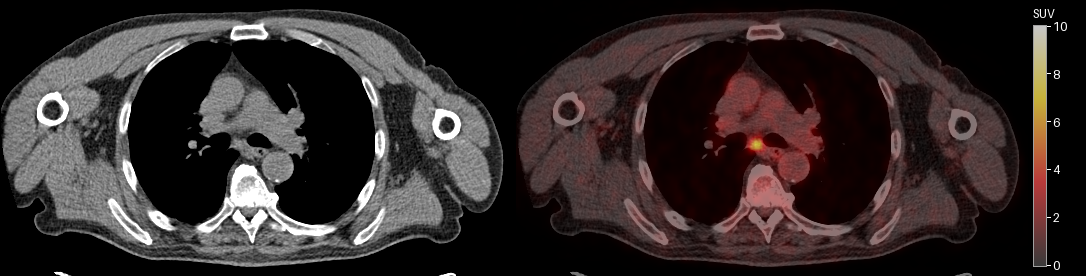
PET/CT with FDG, transverse slice; left: CT; right: fused PET/CT.
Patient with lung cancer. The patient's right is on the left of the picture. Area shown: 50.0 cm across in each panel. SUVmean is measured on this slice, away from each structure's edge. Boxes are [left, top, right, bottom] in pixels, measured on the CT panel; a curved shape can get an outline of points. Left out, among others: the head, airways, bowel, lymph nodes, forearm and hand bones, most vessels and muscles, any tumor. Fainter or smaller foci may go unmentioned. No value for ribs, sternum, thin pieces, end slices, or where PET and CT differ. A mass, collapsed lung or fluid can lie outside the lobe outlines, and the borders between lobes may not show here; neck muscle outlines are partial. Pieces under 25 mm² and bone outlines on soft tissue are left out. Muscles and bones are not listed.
The slice passes through the chest.
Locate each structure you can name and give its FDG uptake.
Anatomy and uptake:
Left lower lobe: [275, 161, 368, 222]; SUVmean 0.5
Right lower lobe: [164, 149, 237, 220]; SUVmean 0.5
Left upper lobe: [232, 41, 374, 173]; SUVmean 0.4
Right upper lobe: [129, 43, 230, 211]; SUVmean 0.4
Aorta: [212, 77, 243, 108] and [261, 151, 293, 182]; SUVmean 1.7
Pulmonary artery: [224, 91, 300, 151]; SUVmean 1.6
Focal uptake in the chest, near the midline, next to the right lower lobe, at [232, 135, 249, 151]: peak SUV 7.1 in this picture.